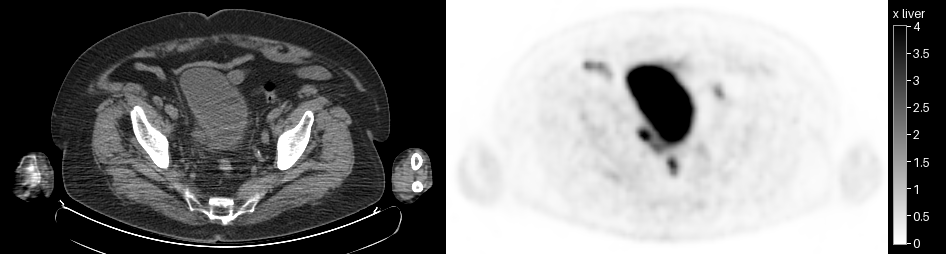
18F-FDG PET/CT, transverse slice; CT on the left, PET in inverted gray scale on the right.
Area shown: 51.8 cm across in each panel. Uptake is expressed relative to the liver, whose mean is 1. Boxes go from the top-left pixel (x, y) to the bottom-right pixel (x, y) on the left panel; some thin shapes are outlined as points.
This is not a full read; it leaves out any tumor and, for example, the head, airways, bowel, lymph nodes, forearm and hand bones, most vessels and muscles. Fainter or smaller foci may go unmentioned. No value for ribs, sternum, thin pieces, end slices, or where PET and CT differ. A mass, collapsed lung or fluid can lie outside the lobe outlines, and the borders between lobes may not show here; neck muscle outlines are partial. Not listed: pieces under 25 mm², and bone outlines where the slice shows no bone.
Pelvis.
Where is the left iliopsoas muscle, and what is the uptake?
Outline (310, 99) (318, 99) (320, 106) (315, 110) (307, 110) (293, 127) (276, 134) (276, 122); about 0.3 x liver.
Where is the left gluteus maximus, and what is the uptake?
At (253, 172) to (342, 221); about 0.3 x liver.
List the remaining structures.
Left iliac bone: (277, 111) to (313, 169); about 0.5 x liver
Bladder: (180, 68) to (246, 123); peak above the display maximum of 4 x liver
Sacrum: outline (187, 190) (202, 209) (209, 206) (211, 198) (230, 199) (235, 210) (256, 195) (258, 198) (252, 211) (242, 212) (223, 223) (217, 217) (210, 218) (198, 209) (190, 209) (185, 198); about 0.5 x liver
Left external iliac artery: (272, 109) to (279, 117)
Right gluteus maximus: (107, 166) to (189, 220); about 0.3 x liver
Left gluteus medius: (290, 119) to (350, 178); about 0.3 x liver
Right pelvic bone: (130, 107) to (168, 168); about 0.7 x liver
Right external iliac artery: (165, 105) to (172, 113)
Left gluteus minimus: outline (321, 115) (327, 116) (329, 121) (318, 146) (303, 160) (313, 138) (317, 119)
Right external iliac vein: (169, 108) to (178, 119)
Right gluteus medius: outline (103, 113) (110, 114) (114, 130) (122, 144) (154, 176) (128, 165) (105, 163) (98, 158) (94, 149) (94, 132) (97, 119); about 0.3 x liver
Right iliopsoas muscle: outline (130, 95) (142, 99) (167, 121) (167, 134) (157, 132) (143, 111) (128, 102) (127, 97); about 0.5 x liver
Right gluteus minimus: outline (116, 108) (126, 114) (130, 129) (146, 152) (148, 160) (136, 153) (122, 135) (114, 114); about 0.4 x liver
Left external iliac vein: (261, 132) to (268, 143)
On PET there is increased uptake at (179, 64) to (248, 151), in or next to the bladder (peak above the display maximum of 4 x liver).
There is also increased uptake at (140, 63) to (144, 67) (up to 2.2 x liver), outside the named organs. Uptake is also increased at (221, 158) to (230, 172) (up to 3.4 x liver).